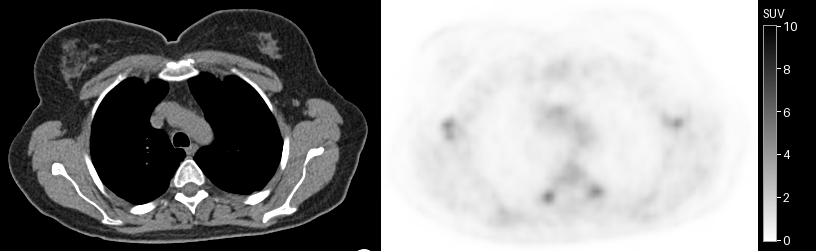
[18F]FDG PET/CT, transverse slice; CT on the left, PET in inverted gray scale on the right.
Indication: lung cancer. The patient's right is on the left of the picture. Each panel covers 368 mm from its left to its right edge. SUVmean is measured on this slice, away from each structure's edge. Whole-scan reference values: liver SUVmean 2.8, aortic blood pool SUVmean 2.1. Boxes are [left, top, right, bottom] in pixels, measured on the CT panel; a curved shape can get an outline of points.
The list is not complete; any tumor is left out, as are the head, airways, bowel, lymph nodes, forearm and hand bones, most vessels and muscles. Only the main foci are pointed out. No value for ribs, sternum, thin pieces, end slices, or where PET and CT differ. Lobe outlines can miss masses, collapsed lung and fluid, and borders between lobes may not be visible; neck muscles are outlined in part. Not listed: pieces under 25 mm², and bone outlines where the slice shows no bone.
Chest.
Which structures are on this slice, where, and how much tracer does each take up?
[{"structure": "left upper lobe", "location": "[189, 74, 282, 193]", "uptake": "SUVmean 0.5, well below the liver"}, {"structure": "right upper lobe", "location": "[90, 78, 185, 203]", "uptake": "SUVmean 0.5, well below the liver"}, {"structure": "aorta", "location": "[179, 110, 209, 138]"}, {"structure": "left deep back muscles", "location": "[198, 201, 226, 220]", "uptake": "SUVmean 1.3"}, {"structure": "right deep back muscles", "location": "[159, 202, 189, 223]", "uptake": "SUVmean 1.3"}, {"structure": "left scapula", "location": "outline 319,147 322,148 322,152 306,163 304,177 289,200 289,205 299,211 280,213 264,221 264,215 281,206 301,179 308,152"}, {"structure": "right scapula", "location": "outline 54,163 62,165 86,198 109,218 118,222 104,222 102,213 78,193 70,180 61,174 52,172"}, {"structure": "sternum", "location": "[161, 59, 195, 80]"}, {"structure": "vertebra", "location": "[175, 161, 203, 186] and [175, 191, 208, 212]", "uptake": "SUVmean 2.5"}, {"structure": "right ribs", "location": "[92, 76, 123, 118] and [86, 156, 106, 195] and [132, 204, 152, 212]"}, {"structure": "left ribs", "location": "[244, 78, 271, 109] and [281, 139, 288, 169] and [246, 191, 268, 203]"}]
Focal uptake in the chest, right of the midline, next to the right upper lobe and the right deep back muscles, at [164, 193, 171, 200]: peak SUV 4.7 in this picture.